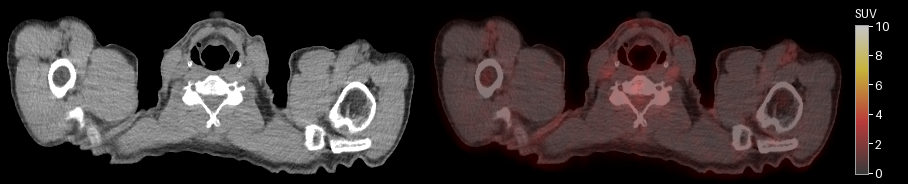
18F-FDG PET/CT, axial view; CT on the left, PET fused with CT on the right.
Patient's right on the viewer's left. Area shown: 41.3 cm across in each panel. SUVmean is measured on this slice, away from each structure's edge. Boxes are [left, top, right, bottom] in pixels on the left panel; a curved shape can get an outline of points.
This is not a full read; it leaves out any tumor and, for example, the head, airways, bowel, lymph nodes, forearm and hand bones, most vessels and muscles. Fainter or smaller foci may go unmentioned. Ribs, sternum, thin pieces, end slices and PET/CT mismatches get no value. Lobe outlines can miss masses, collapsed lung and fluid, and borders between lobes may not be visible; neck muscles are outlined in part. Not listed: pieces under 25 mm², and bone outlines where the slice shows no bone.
Middle of the neck.
[{"structure": "left deep back muscles (part)", "location": "[224, 117, 231, 124]"}, {"structure": "left clavicle", "location": "[306, 125, 324, 148]", "uptake": "SUVmean 0.6"}, {"structure": "left humerus", "location": "[330, 81, 375, 135]", "uptake": "SUVmean 0.6"}, {"structure": "right humerus", "location": "[48, 58, 75, 96]", "uptake": "SUVmean 0.8"}, {"structure": "left scapula", "location": "[330, 130, 370, 152]", "uptake": "SUVmean 0.8"}, {"structure": "right scapula", "location": "[69, 109, 81, 119]"}, {"structure": "cervical vertebrae (parts of two levels)", "location": "outline 210,76 227,84 236,82 236,86 243,89 238,93 240,101 222,105 215,115 218,124 208,126 210,115 204,106 198,102 189,104 183,97 196,95 214,111 228,97 227,93 199,92 194,83 189,90 184,88 189,82 201,82 and [186, 91, 195, 95]", "uptake": "SUVmean 1.6"}]